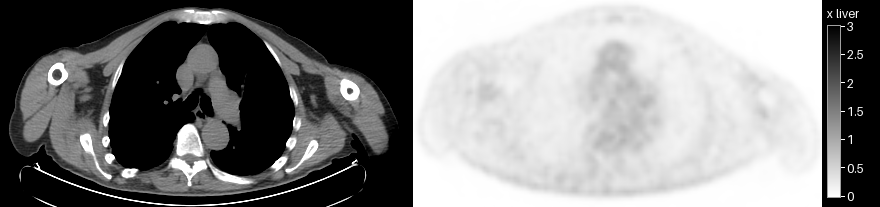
FDG PET/CT, axial slice; left: CT; right: PET, darker meaning more uptake.
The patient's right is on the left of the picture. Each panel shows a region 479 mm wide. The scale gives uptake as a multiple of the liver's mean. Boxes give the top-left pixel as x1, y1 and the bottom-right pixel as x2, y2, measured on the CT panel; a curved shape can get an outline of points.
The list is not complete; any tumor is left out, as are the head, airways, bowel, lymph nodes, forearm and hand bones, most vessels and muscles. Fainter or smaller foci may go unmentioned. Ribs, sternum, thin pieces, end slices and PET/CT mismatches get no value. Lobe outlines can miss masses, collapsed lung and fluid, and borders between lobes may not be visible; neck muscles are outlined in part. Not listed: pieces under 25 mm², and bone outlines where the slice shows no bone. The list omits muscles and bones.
The slice passes through the chest.
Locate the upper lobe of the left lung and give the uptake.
At x1=209 y1=23 x2=294 y2=155; about 0.2 x liver.
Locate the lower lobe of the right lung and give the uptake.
At x1=111 y1=111 x2=194 y2=169; about 0.3 x liver.
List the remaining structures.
Lower lobe of the left lung: x1=211 y1=126 x2=278 y2=175; about 0.3 x liver
Upper lobe of the right lung: x1=109 y1=22 x2=205 y2=145; about 0.2 x liver
Aorta: x1=188 y1=45 x2=218 y2=72 and x1=201 y1=119 x2=228 y2=150; about 0.7 x liver
Pulmonary artery: x1=211 y1=81 x2=237 y2=121; about 0.7 x liver